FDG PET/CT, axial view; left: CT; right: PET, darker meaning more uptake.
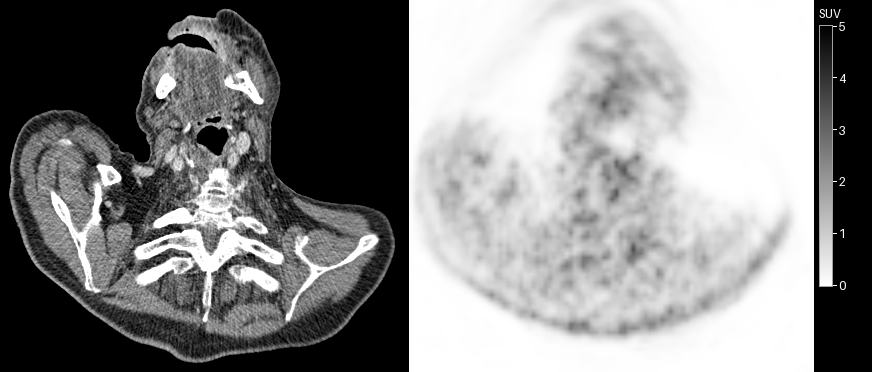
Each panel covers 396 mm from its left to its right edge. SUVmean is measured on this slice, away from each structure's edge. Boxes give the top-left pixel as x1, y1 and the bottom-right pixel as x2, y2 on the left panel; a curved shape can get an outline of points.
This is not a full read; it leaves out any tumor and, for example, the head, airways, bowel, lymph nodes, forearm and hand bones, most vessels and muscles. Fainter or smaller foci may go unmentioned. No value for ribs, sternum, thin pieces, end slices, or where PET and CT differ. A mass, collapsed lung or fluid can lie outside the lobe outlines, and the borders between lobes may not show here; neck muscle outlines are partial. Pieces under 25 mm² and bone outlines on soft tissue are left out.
Lower neck and top of the chest.
Left paraspinal muscles x1=214 y1=273 x2=244 y2=316: mean SUV 1.1. Right paraspinal muscles x1=165 y1=269 x2=202 y2=312: mean SUV 0.9. The right clavicle is at x1=97 y1=165 x2=121 y2=185, mean SUV 0.9. Left scapula outline 368,234 375,234 378,242 354,259 320,275 300,293 291,316 288,315 292,295 297,294 311,273 310,266 296,252 297,245 307,239 303,247 305,256 312,261 317,259 317,265 330,266 348,256: mean SUV 1.3. Right scapula outline 96,170 101,185 105,186 98,206 99,230 85,241 84,251 95,289 89,290 75,243 54,208 50,191 65,203 73,221 80,226 94,204 91,181 and x1=53 y1=139 x2=71 y2=152: mean SUV 1.2. Vertebrae (parts of five levels), x1=203 y1=171 x2=233 y2=190 and x1=191 y1=176 x2=197 y2=182 and x1=194 y1=186 x2=233 y2=212 and x1=178 y1=209 x2=236 y2=227 and x1=175 y1=229 x2=247 y2=273 and x1=174 y1=257 x2=191 y2=273 and x1=229 y1=265 x2=247 y2=279 and x1=203 y1=274 x2=211 y2=312, mean SUV 1.8. The right ribs are at x1=135 y1=237 x2=173 y2=258 and x1=138 y1=260 x2=175 y2=284. The left ribs are at x1=260 y1=225 x2=267 y2=232 and x1=242 y1=238 x2=282 y2=262 and x1=237 y1=267 x2=276 y2=290.